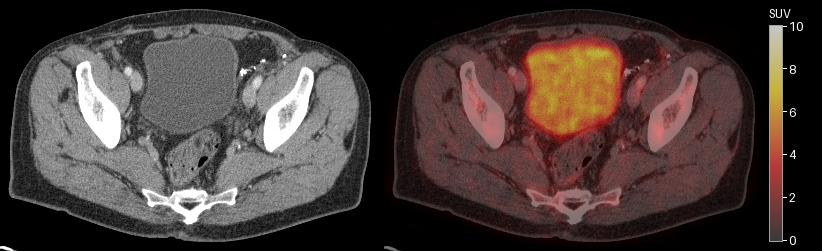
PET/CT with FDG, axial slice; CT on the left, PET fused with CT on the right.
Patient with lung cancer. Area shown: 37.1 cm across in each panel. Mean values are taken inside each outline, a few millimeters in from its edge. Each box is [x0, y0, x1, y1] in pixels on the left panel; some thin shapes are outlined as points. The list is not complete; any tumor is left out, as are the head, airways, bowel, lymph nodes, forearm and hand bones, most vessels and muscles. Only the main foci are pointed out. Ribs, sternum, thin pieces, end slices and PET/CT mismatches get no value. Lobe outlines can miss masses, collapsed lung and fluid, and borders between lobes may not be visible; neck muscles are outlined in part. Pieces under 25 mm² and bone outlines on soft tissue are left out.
Pelvis.
Anatomy and uptake:
Urinary bladder: [141, 35, 236, 121]; peak SUV 7.7 in this picture
Left external iliac artery: [253, 74, 262, 87]
Right external iliac artery: [125, 66, 132, 75]
Left external iliac vein: [242, 83, 256, 105]; SUVmean 1.7
Right external iliac vein: [129, 71, 142, 91]
Left gluteus maximus: [234, 159, 342, 219]; SUVmean 0.8
Right gluteus maximus: outline 36,145 68,162 95,166 132,186 144,200 147,213 141,218 128,215 118,208 60,187 37,167; SUVmean 0.7
Left gluteus medius: [285, 76, 353, 164]; SUVmean 0.8
Right gluteus medius: [32, 71, 75, 153]; SUVmean 0.8
Left gluteus minimus: outline 322,74 329,74 332,79 324,119 309,138 293,144 291,140 313,108 317,80; SUVmean 0.9
Right gluteus minimus: outline 57,66 67,69 73,101 79,115 95,134 96,141 72,131 63,119 56,90; SUVmean 0.8
Left iliopsoas: outline 303,54 316,54 318,64 300,68 292,87 281,98 267,107 259,105 257,92 262,83; SUVmean 1.0
Right iliopsoas: [69, 49, 127, 105]; SUVmean 1.1
Left ilium: [263, 68, 313, 150]; SUVmean 1.7
Right ilium: [76, 62, 119, 147]; SUVmean 1.7
Sacrum: [143, 188, 236, 224]; SUVmean 1.2
On PET there is increased uptake at [141, 44, 235, 135], in or next to the urinary bladder (peak SUV 7.7 in this picture).